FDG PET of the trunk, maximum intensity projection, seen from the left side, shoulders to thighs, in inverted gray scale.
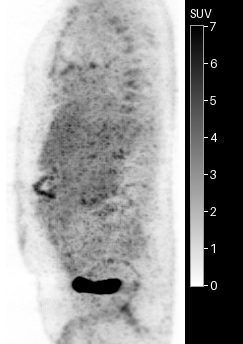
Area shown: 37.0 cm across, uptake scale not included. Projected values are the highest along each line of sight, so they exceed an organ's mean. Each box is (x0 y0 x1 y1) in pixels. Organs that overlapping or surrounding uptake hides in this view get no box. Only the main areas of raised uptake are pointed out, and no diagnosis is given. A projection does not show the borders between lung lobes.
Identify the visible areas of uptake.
Visible uptake, head to foot:
- Liver: (32 94 139 221); projected value about SUV 3.5
- Urinary bladder: (69 272 124 299); peak above SUV 7, the top of the scale
- Kidney region: (70 146 123 216); peak SUV 6.1 in this picture
There is a focus of increased uptake at the level of the chest (peak SUV 5.4 in this picture), at (88 61 98 69). There is a focus of increased uptake at the level of the abdomen (peak SUV 5.2 in this picture), at (52 167 58 174). Focal uptake at the level of the chest, at (59 62 75 75): peak SUV 4.6 in this picture.
Further increased uptake at (119 302 132 317) (peak SUV 5.6 in this picture) lies outside the named organs, though on this projection it may overlap them. There is also increased uptake at (32 176 57 202) and (88 140 96 145) on this projection (brightest of these: peak SUV 6.9 in this picture).